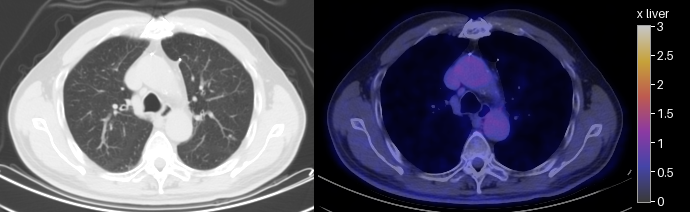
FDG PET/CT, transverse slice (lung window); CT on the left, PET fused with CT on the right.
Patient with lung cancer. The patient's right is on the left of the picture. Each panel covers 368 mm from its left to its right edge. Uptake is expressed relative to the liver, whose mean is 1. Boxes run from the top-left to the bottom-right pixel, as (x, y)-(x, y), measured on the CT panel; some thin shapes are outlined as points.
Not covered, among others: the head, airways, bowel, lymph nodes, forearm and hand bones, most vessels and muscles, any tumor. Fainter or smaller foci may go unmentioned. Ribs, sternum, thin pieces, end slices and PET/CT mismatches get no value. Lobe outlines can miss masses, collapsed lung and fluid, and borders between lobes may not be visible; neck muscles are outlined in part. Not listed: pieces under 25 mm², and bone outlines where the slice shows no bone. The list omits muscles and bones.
The slice passes through the chest.
Outlined structures:
- Left lower lobe: (177, 141)-(232, 169); mean uptake 0.2 times the liver's
- Right lower lobe: outline (149, 122) (152, 123) (152, 130) (135, 166) (122, 172) (104, 169) (121, 158) (137, 133)
- Left upper lobe: (160, 32)-(253, 151); mean uptake 0.2 times the liver's
- Right upper lobe: (63, 35)-(149, 167); mean uptake 0.2 times the liver's
- Aorta: (139, 55)-(174, 93) and (166, 113)-(191, 141); mean uptake 0.8 times the liver's